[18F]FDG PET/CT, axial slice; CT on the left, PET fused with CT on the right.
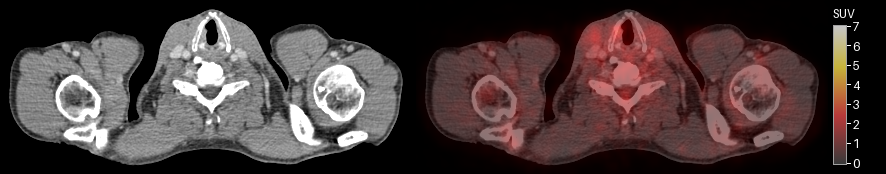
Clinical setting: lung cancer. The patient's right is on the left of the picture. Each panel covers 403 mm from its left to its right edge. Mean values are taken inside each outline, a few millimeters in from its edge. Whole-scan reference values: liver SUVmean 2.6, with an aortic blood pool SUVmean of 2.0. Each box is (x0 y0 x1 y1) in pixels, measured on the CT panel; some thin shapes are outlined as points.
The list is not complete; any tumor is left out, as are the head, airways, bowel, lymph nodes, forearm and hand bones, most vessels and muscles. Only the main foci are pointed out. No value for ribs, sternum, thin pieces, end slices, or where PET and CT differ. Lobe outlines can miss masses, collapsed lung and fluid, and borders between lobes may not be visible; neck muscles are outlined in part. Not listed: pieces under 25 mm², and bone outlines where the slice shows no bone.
Level of the lower cervical spine.
The left deep back muscles (part) are at (220 102 242 131), SUVmean 0.9. The right deep back muscles (part) are at (172 102 200 129), SUVmean 0.9. Left clavicle, (290 104 319 144), SUVmean 0.8. The right clavicle is at (96 129 108 147). Left humerus, (314 65 363 121), SUVmean 0.8. Right humerus, (56 75 100 123), SUVmean 0.9. Left scapula (338 131 366 146): SUVmean 0.5. The right scapula is at (64 119 96 140), SUVmean 0.9. The cervical vertebrae (parts of two levels) are at (197 62 222 83) and outline 175,79 196,87 209,101 232,82 248,83 237,91 224,94 211,111 196,95 180,91 174,85, SUVmean 1.7.